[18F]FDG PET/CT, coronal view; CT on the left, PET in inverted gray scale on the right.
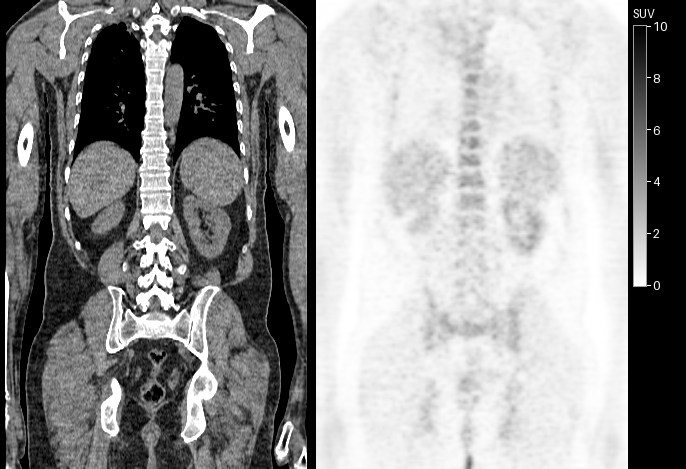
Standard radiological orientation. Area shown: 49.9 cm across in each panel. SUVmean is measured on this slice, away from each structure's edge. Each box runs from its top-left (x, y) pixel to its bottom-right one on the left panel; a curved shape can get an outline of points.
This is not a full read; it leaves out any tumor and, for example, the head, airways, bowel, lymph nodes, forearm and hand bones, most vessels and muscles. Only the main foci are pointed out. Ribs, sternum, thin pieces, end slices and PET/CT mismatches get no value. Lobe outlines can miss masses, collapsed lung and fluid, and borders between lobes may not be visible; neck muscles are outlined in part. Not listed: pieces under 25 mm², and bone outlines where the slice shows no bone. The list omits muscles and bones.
The plane lies in the back part of the trunk.
Structures:
- Left kidney: (183, 195) to (229, 256); SUVmean about 2.2
- Right kidney: (92, 201) to (123, 232); SUVmean about 1.8
- Liver: (68, 143) to (134, 217); SUVmean about 1.8
- Left lower lobe: (171, 45) to (238, 164); SUVmean about 0.7
- Right lower lobe: (74, 71) to (144, 160); SUVmean about 0.6
- Left upper lobe: (172, 17) to (231, 89); SUVmean about 0.4
- Right upper lobe: (85, 24) to (142, 82); SUVmean about 0.8
- Spleen: (180, 139) to (242, 205); SUVmean about 1.7
- Aorta: (165, 64) to (182, 125); SUVmean about 1.5
A focus of increased uptake lies in the region below the hip bones, near the midline, at (150, 458) to (154, 468); peak SUV 6.0 in this picture.